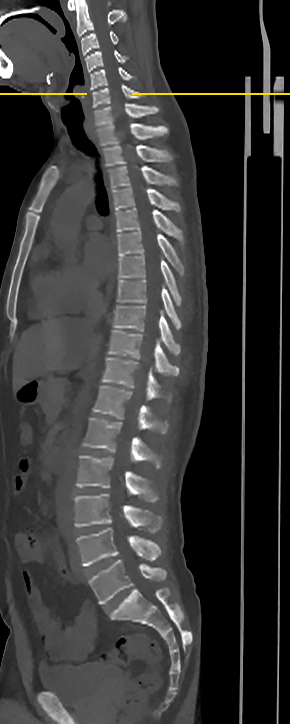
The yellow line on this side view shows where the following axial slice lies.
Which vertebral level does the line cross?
The line runs through the body of C6.
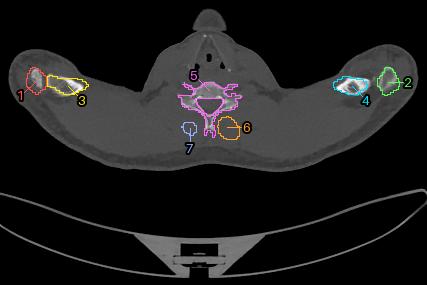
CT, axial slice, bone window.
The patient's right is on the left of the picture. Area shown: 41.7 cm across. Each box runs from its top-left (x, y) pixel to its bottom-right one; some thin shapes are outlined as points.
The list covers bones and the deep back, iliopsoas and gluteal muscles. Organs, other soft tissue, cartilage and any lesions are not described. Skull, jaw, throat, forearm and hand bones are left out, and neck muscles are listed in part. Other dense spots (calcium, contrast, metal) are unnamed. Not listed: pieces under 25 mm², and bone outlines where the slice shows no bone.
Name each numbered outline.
1: right scapula
2: left scapula
3: right clavicle
4: left clavicle
5: C6 vertebra
6: left deep back muscles (part)
7: right deep back muscles (part)